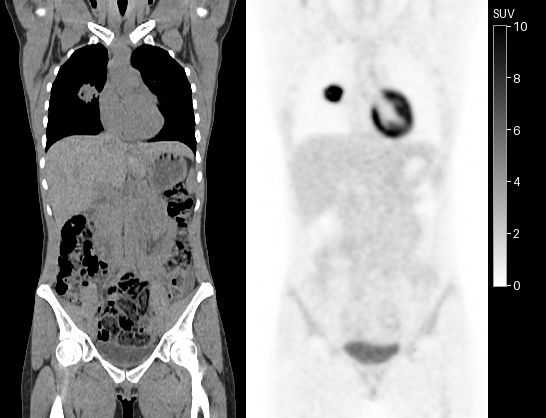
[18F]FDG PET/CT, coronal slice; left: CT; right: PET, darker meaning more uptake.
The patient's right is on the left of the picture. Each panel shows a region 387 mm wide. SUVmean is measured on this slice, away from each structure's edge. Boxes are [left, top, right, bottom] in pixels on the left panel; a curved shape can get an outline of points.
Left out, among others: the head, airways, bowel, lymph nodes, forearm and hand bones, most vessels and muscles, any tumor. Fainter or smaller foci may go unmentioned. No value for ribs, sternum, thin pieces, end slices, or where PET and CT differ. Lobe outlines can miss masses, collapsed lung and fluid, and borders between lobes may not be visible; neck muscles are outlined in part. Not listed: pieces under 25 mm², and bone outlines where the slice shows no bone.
The plane lies in the middle of the trunk.
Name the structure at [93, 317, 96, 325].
Right iliac artery.
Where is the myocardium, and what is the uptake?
Outline 137,92 149,94 163,116 163,126 160,132 152,138 136,138 126,126 126,111 131,125 141,135 151,135 160,125 159,116 150,99 146,96 138,96; SUVmean about 6.5, well above the liver.
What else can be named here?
Left gluteus medius: [202, 298, 218, 350]; SUVmean about 0.6
Right external iliac or femoral vein: [91, 326, 95, 336]
Left femur: [170, 339, 208, 417]; SUVmean about 0.7
Right gluteus medius: [31, 309, 44, 357]; SUVmean about 0.8
Liver: [45, 135, 189, 228]; SUVmean about 1.8
Left clavicle: [130, 21, 154, 42]; SUVmean about 1.1
Right middle lobe: [48, 86, 99, 123] and [95, 86, 102, 91]; SUVmean about 0.3, well below the liver
Right femur: [56, 339, 81, 366] and [50, 396, 63, 417]; SUVmean about 0.6
Right iliopsoas: [56, 285, 97, 333] and [62, 373, 70, 387]; SUVmean about 0.9
Pulmonary artery: [126, 67, 140, 85]; SUVmean about 1.3, below the liver
Right atrium: [99, 86, 124, 130]; SUVmean about 1.1, below the liver
Left thyroid lobe: [121, 0, 133, 21]
Right ventricle: [119, 126, 132, 136]
Left ilium, acetabulum and pubic bone: outline 206,281 212,287 213,293 206,295 196,304 190,324 191,336 189,340 184,338 177,340 168,349 168,361 155,357 136,381 127,380 126,371 147,361 164,334 175,325 183,311 194,299 200,285; SUVmean about 1.6
Left ribs: [144, 36, 154, 46] and [169, 51, 172, 55] and [185, 67, 188, 76] and [191, 84, 194, 91] and [192, 101, 196, 108] and [195, 114, 198, 123] and [195, 131, 198, 141] and [196, 152, 198, 160] and [197, 172, 201, 179] and [195, 199, 198, 209]
Left upper lobe: [131, 45, 192, 125]; SUVmean about 0.6, well below the liver
Spleen: [185, 169, 195, 190]; SUVmean about 1.6, similar to the liver
Inferior vena cava: [103, 133, 117, 141] and [113, 246, 121, 258] and [111, 182, 114, 186]
Left humerus: [197, 7, 206, 16]
Urinary bladder: [97, 343, 152, 365]; peak SUV 5.9 in this picture
Left iliac artery: [152, 315, 155, 321]
Right clavicle: [88, 22, 112, 44]; SUVmean about 1.1
Right lower lobe: [45, 112, 102, 149]; SUVmean about 0.3, well below the liver
Pancreas: [138, 184, 155, 200] and [101, 201, 114, 215]; SUVmean about 1.9, similar to the liver
Left lower lobe: [152, 116, 195, 153]; SUVmean about 0.6, well below the liver
Right ilium, acetabulum and pubic bone: outline 42,283 49,287 58,305 75,327 86,334 100,357 111,366 121,369 123,380 115,381 98,357 84,361 82,359 83,349 80,344 78,346 75,342 63,342 59,338 60,330 56,313 51,304 37,293 38,287; SUVmean about 1.5
Right gluteus minimus: [43, 300, 55, 344]; SUVmean about 0.7
Left external iliac or femoral vein: [153, 322, 159, 335]
Left iliopsoas: outline 144,264 149,268 155,280 163,287 169,304 174,304 195,291 190,303 180,313 173,325 165,331 159,329 155,320 155,313 152,310 152,302 150,301 150,292 152,291 150,290 150,279 143,271 and [185, 379, 190, 385]; SUVmean about 0.8
Right humerus: [37, 7, 44, 14]
Left ventricle: [126, 94, 159, 134]; SUVmean about 4.3, well above the liver
Aorta: [110, 49, 130, 95] and [123, 199, 133, 260]; SUVmean about 1.3, below the liver
Left common iliac artery: [131, 262, 135, 271]
Right ribs: [89, 37, 96, 44] and [68, 51, 72, 57] and [54, 67, 58, 74] and [47, 84, 51, 91] and [45, 101, 48, 110] and [43, 116, 46, 126] and [42, 135, 45, 145] and [40, 157, 43, 166] and [42, 180, 46, 188] and [47, 204, 50, 215]
Right thyroid lobe: [110, 0, 120, 23]
Stomach: [147, 150, 186, 190]; SUVmean about 1.4, below the liver
Right upper lobe: [52, 45, 107, 87]; SUVmean about 0.4, well below the liver
Left gluteus minimus: [194, 302, 208, 351]; SUVmean about 0.6
Focal uptake in the right lung field, in or next to the right middle lobe, at [76, 84, 96, 102]: peak over SUV 10, where the scale ends.